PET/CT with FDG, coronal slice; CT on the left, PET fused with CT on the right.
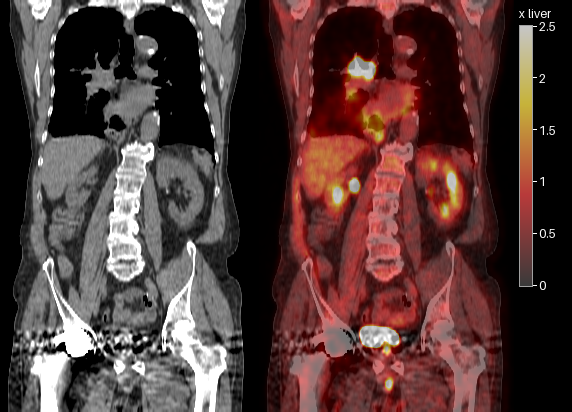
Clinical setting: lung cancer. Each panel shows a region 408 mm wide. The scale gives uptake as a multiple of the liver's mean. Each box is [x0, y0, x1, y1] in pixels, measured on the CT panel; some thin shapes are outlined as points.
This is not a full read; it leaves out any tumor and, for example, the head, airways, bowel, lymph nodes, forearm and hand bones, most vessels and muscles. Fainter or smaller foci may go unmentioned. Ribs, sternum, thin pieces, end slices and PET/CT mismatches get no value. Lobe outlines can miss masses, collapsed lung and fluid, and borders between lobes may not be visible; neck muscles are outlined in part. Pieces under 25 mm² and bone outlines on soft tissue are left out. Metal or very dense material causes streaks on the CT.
The plane lies in the middle of the trunk.
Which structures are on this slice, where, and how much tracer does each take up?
Right adrenal at [103, 144, 104, 149]. Bladder [102, 328, 126, 345]: peak above the display maximum of 2.5 x liver. Left kidney [156, 156, 203, 224]: about 1.4 x liver. Right kidney, [66, 165, 97, 208], about 1.9 x liver. Liver [42, 134, 102, 199]: here 1.1 times the whole liver's mean. The lower lobe of the left lung is at [159, 100, 214, 152], about 0.2 x liver. Lower lobe of the right lung, [50, 81, 88, 130], about 0.3 x liver. Upper lobe of the left lung, [135, 9, 205, 114], about 0.2 x liver. The upper lobe of the right lung is at [54, 9, 121, 83], about 0.2 x liver. Left atrium, [117, 91, 147, 114], about 0.7 x liver. Aorta [140, 112, 159, 139] and [138, 37, 157, 52]: about 0.7 x liver. Left iliac vein: [145, 278, 157, 299]. Right iliac vein at outline 104,275 106,278 105,286 100,293 98,311 94,317 92,309 95,305 97,297 99,296 100,281. Pulmonary artery, [139, 69, 156, 77] and [99, 81, 113, 86], about 0.5 x liver. Left gluteus medius, [196, 256, 230, 336], about 0.4 x liver. Right gluteus medius, [23, 272, 47, 345], about 0.4 x liver. Left gluteus minimus [190, 284, 211, 339]: about 0.4 x liver. Right gluteus minimus [47, 290, 58, 333]: about 0.4 x liver. Left psoas muscle, [143, 175, 160, 261], about 0.5 x liver. The left iliopsoas muscle is at [160, 259, 190, 302], about 0.5 x liver. The right iliopsoas muscle is at outline 111,172 113,175 113,189 111,190 106,215 105,255 102,259 99,283 94,293 87,320 80,320 76,312 66,302 66,297 70,290 79,289 86,231 103,187 108,180 108,175 and [56, 284, 62, 296], about 0.7 x liver. The left iliac bone and acetabulum are at outline 188,240 191,240 195,247 194,274 189,297 190,314 194,321 194,327 192,330 178,330 173,336 167,336 165,349 161,349 161,334 171,300 188,283 192,274 192,259 187,249, about 0.6 x liver. Left pubis at [131, 359, 143, 374]. The right pelvic bone is at outline 47,259 52,259 52,280 55,289 63,302 67,303 79,320 83,321 83,324 93,331 96,337 96,349 82,352 82,345 78,345 77,342 74,342 73,345 66,345 65,340 62,339 64,321 43,267, about 0.3 x liver. Right pubis at [114, 362, 124, 374]. Left femur, [169, 328, 225, 411], about 0.4 x liver. Right femur [32, 356, 58, 411] and [61, 331, 89, 355]: about 0.2 x liver. Left humerus at [209, 0, 228, 8]. Right humerus: [27, 0, 46, 5]. Left scapula [202, 0, 223, 24] and [221, 78, 222, 86]: about 0.5 x liver. Right scapula [32, 0, 51, 21] and [35, 69, 39, 93]: about 0.6 x liver. Vertebrae (parts of 8 levels), [120, 0, 137, 15] and [127, 144, 146, 152] and [118, 153, 148, 174] and [114, 175, 143, 196] and [111, 197, 138, 217] and [108, 218, 137, 239] and [108, 240, 140, 261] and [110, 262, 142, 280], about 0.9 x liver. Right ribs at [89, 0, 116, 5] and [69, 9, 77, 15] and [59, 22, 63, 27] and [51, 34, 55, 43] and [50, 53, 52, 58] and [51, 69, 53, 77] and [51, 87, 54, 96] and [48, 106, 51, 114] and [42, 131, 45, 143] and [38, 156, 41, 164] and [37, 190, 41, 199]. The left ribs are at [146, 0, 164, 2] and [173, 6, 182, 11] and [190, 16, 195, 24] and [198, 31, 201, 40] and [199, 50, 202, 55] and [200, 66, 203, 71] and [202, 81, 204, 93] and [204, 103, 208, 114] and [211, 125, 214, 136] and [215, 153, 217, 161] and [215, 187, 219, 196].
Increased uptake in or close to the bladder lies at [101, 328, 139, 345]; peak above the display maximum of 2.5 x liver. On PET there is increased uptake at [184, 206, 187, 214] and [188, 172, 196, 193], in or next to the left kidney (highest among them: peak above the display maximum of 2.5 x liver). On PET there is increased uptake at [74, 187, 83, 202] and [90, 178, 100, 193], in or next to the right kidney (brightest of these: peak above the display maximum of 2.5 x liver).
Focal uptake in the chest, right of the midline, next to the upper lobe of the right lung, at [89, 56, 116, 80]: peak above the display maximum of 2.5 x liver. There is a focus of increased uptake in the chest, right of the midline (up to 2.2 x liver), at [103, 115, 123, 136]. A focus of increased uptake lies in the chest, right of the midline, at [89, 91, 94, 99]; up to 1.6 x liver.
Further areas of uptake in the abdomen or pelvis: [127, 381, 132, 386] and [125, 346, 129, 352]; brightest of these: peak above the display maximum of 2.5 x liver.